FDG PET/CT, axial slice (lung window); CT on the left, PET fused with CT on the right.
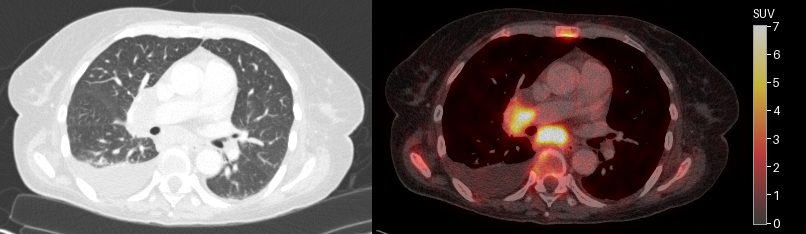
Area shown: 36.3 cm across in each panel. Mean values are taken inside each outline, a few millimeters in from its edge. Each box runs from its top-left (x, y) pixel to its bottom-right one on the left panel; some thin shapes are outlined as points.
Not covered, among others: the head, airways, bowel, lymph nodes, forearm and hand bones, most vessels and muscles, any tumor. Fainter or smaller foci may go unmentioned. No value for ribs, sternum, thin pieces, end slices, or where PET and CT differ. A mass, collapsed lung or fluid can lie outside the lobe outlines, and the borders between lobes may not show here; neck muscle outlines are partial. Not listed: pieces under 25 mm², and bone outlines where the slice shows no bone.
Thoracic level.
Left lower lobe, (206, 155) to (273, 200), SUVmean 0.5. The right lower lobe is at (68, 122) to (157, 162), SUVmean 0.6. Right middle lobe: (78, 104) to (107, 123). The left upper lobe is at (202, 38) to (293, 175), SUVmean 0.3. The right upper lobe is at (66, 35) to (201, 125), SUVmean 0.4. Aorta (171, 62) to (199, 95) and (195, 149) to (221, 174): SUVmean 1.1. Pulmonary artery outline (211, 61) (222, 62) (231, 70) (233, 83) (230, 89) (182, 120) (170, 123) (152, 121) (151, 112) (155, 107) (175, 99) (197, 101) (202, 97) (205, 67): SUVmean 1.1. The left deep back muscles are at (177, 199) to (213, 215), SUVmean 0.4. Right deep back muscles at (135, 196) to (167, 212). Left scapula: (282, 159) to (314, 190). Right scapula at (35, 153) to (54, 176). Sternum at (178, 26) to (202, 36). The vertebrae (parts of two levels) are at (173, 151) to (185, 159) and (179, 175) to (189, 193) and (160, 178) to (168, 191) and (164, 194) to (180, 205) and (193, 198) to (198, 203). Right ribs at (114, 29) to (133, 38) and (71, 64) to (87, 85) and (58, 106) to (65, 121) and (61, 136) to (68, 157) and (132, 172) to (159, 200) and (78, 179) to (97, 202). Left ribs at (248, 36) to (268, 52) and (285, 72) to (296, 91) and (294, 106) to (301, 120) and (288, 133) to (296, 149) and (263, 167) to (284, 197) and (191, 175) to (225, 206).
There is a focus of increased uptake in the chest, near the midline, next to the pulmonary artery (peak above SUV 7, the top of the scale), at (160, 126) to (190, 144). Focal uptake in the chest, right of the midline, next to the pulmonary artery, at (135, 109) to (156, 132): peak above SUV 7, the top of the scale.